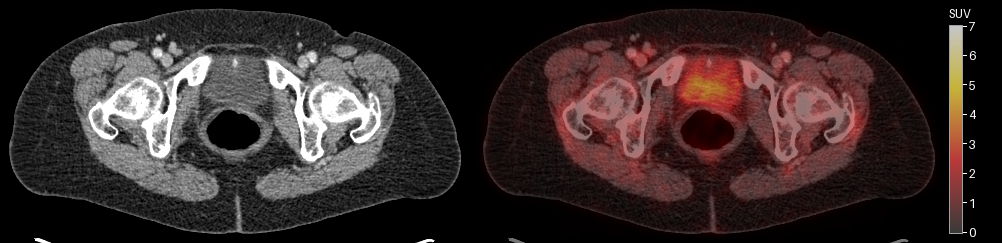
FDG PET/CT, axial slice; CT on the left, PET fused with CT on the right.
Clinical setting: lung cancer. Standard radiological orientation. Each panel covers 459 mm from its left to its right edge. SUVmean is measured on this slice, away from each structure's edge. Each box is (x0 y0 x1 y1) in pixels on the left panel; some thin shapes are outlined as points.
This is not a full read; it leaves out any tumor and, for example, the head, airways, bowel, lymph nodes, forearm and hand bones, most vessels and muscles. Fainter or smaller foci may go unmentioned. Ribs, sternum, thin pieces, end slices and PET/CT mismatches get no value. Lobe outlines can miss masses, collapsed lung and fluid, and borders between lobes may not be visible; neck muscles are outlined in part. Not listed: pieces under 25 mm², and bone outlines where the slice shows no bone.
The slice passes through the pelvis.
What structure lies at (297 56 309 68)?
Left femoral vein.
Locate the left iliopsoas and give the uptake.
At (316 57 349 85); SUVmean 0.9.
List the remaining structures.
Right femur: (88 77 162 138); SUVmean 1.0
Left femur: (309 82 380 141); SUVmean 1.0
Right femoral artery: (153 48 161 58)
Right gluteus medius: (79 91 89 108)
Urinary bladder: (205 57 268 104); peak SUV 4.2 in this picture
Right acetabulum, superior pubic ramus and ischium: outline 200,56 212,59 206,78 195,85 188,84 186,79 179,80 169,131 169,152 164,156 154,156 142,123 157,111 160,114 167,112 170,97 163,82 176,76; SUVmean 1.2
Left acetabulum, superior pubic ramus and ischium: outline 265,60 278,63 302,83 302,112 308,117 316,114 326,125 319,139 323,153 313,161 303,158 300,153 302,136 294,112 296,89 290,84 274,87 268,78; SUVmean 1.1
Right femoral vein: (160 54 172 65)
Left gluteus maximus: (260 143 378 199); SUVmean 0.8
Right iliopsoas: (126 53 155 73); SUVmean 0.9
Left femoral artery: (308 51 316 62)
Right gluteus maximus: (91 139 215 199); SUVmean 0.9
Increased uptake in or close to the urinary bladder lies at (232 84 236 90); peak SUV 4.2 in this picture.